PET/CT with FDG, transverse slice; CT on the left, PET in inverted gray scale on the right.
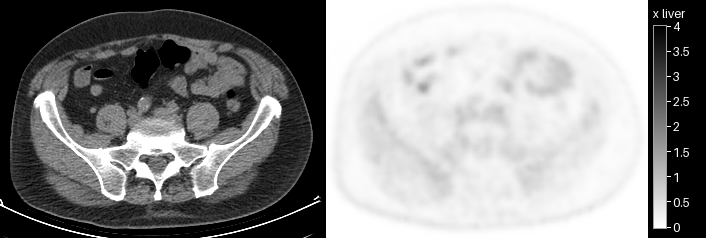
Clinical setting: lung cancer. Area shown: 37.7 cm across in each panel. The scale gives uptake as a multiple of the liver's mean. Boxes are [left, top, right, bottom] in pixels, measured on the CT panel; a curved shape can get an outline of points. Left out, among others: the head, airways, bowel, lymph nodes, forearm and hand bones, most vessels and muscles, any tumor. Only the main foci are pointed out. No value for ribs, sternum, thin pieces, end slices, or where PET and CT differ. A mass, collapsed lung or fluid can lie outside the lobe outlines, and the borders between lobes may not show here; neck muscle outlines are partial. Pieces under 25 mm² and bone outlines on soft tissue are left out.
The slice passes through the pelvis.
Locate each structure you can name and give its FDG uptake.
Anatomy and uptake:
Left iliac artery: [167, 101, 178, 111]
Right iliac artery: [137, 97, 149, 112]
Left iliac vein: [154, 108, 176, 120]
Right iliac vein: [128, 111, 139, 125]
Left paraspinal muscles: [164, 178, 190, 201]; about 0.3 x liver
Right paraspinal muscles: [127, 180, 152, 203]; about 0.3 x liver
Left gluteus maximus: [220, 174, 253, 196]; about 0.3 x liver
Right gluteus maximus: [44, 174, 103, 205]; about 0.4 x liver
Left gluteus medius: outline 273,121 277,123 277,136 269,154 240,175 224,178 222,172 228,163; about 0.3 x liver
Right gluteus medius: outline 33,121 38,121 61,147 91,169 96,178 93,185 85,185 53,169 38,156 31,135; about 0.5 x liver
Left psoas muscle: [186, 104, 217, 136]; about 0.3 x liver
Left iliacus muscle: outline 255,107 254,118 241,136 224,143 214,140 225,130 238,126; about 0.3 x liver
Right iliopsoas muscle: [60, 106, 125, 147]; about 0.3 x liver
Left iliac bone: outline 267,96 279,104 278,116 274,116 265,128 225,161 217,173 217,187 210,194 197,197 193,170 205,159 211,145 226,145 244,135 250,128 262,99; about 0.6 x liver
Right iliac bone: outline 47,91 53,94 58,117 67,134 82,147 101,149 106,159 123,173 124,194 121,199 112,199 102,192 98,176 91,166 59,139 43,120 34,101; about 0.7 x liver
Sacrum: [104, 132, 206, 190]; about 0.6 x liver